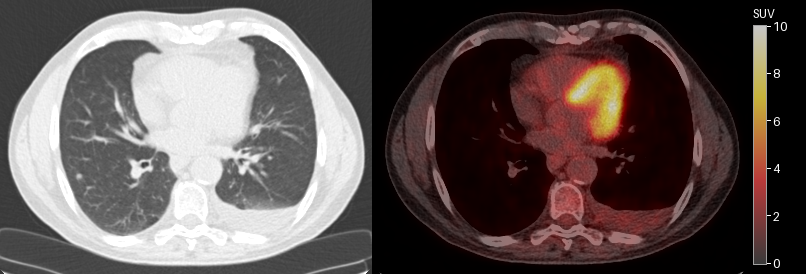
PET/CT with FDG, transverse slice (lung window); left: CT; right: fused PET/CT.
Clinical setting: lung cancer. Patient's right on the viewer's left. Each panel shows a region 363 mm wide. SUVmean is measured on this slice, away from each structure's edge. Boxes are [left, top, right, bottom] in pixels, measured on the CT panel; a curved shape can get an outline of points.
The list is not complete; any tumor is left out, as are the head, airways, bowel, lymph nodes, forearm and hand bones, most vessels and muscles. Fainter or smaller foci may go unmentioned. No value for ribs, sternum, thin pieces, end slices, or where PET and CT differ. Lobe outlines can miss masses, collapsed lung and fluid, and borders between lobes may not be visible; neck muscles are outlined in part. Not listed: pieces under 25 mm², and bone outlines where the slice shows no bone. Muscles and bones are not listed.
Chest.
Structures:
Left lower lobe: [216, 123, 319, 209]; SUVmean 0.6
Right lower lobe: [62, 144, 178, 234]; SUVmean 0.5
Right middle lobe: [58, 40, 157, 155]; SUVmean 0.5
Left upper lobe: [245, 36, 315, 143]; SUVmean 0.6
Myocardium: [189, 65, 249, 133]; SUVmean 7.8
Left atrium: [157, 117, 217, 156]; SUVmean 1.8
Right atrium: [130, 81, 165, 124]; SUVmean 1.3
Left ventricle: [189, 83, 234, 125]; SUVmean 3.8
Right ventricle: [153, 54, 219, 99]; SUVmean 2.0
Aorta: [191, 156, 223, 180] and [175, 111, 178, 118]; SUVmean 1.7